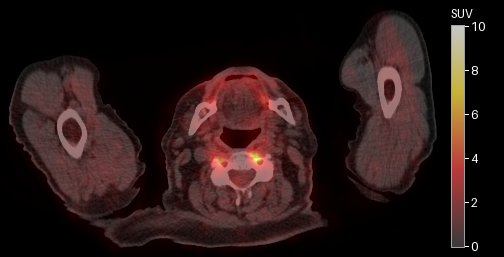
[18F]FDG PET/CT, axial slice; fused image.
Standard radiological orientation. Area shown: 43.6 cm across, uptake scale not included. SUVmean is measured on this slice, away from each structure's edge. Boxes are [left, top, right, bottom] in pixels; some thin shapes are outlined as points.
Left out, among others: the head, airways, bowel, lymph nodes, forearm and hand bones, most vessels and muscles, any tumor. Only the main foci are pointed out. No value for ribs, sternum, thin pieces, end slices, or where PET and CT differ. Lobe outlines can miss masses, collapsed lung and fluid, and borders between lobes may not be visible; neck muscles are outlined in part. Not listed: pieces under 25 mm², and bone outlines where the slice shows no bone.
Level of the middle cervical spine.
Left humerus [378, 67, 400, 119]: SUVmean 1.3. The right humerus is at [58, 109, 86, 159], SUVmean 1.1. Cervical vertebra, [211, 151, 273, 205], SUVmean 1.4 outside the focus.
Focal uptake at the edge of the spine, at [247, 146, 264, 164]: peak SUV 8.3 in this picture. Focal uptake at the level of the middle of the neck, right of the midline, next to the spine, at [210, 150, 226, 167]: peak SUV 5.3 in this picture. Focal uptake at the level of the middle of the neck, over 4 cm in front of the spine, at [258, 91, 270, 108]: peak SUV 4.4 in this picture. A focus of increased uptake lies at the level of the middle of the neck, over 4 cm in front of the spine, at [218, 80, 223, 85]; peak SUV 3.0 in this picture. At the edge of a vertebra, degenerative change or muscle can take up FDG; infection, inflammation or a tumor can look the same.